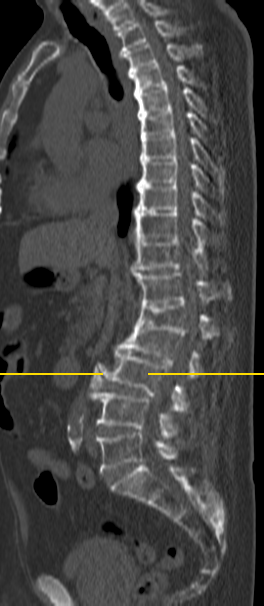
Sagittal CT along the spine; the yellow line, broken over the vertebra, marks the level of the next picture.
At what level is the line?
Level: L3.
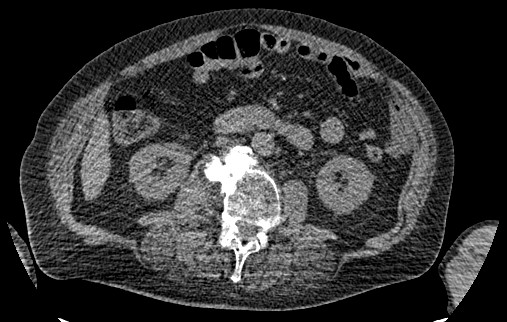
CT, axial slice, soft-tissue window.
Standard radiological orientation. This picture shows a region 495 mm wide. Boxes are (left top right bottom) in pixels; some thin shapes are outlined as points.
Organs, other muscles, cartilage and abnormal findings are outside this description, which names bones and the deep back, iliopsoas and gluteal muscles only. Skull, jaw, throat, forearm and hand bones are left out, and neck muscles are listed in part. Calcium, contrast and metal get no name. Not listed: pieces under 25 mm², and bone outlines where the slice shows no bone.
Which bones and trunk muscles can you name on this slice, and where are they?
On this slice:
- Part of L2: outline 230,236 238,239 242,248 255,240 258,243 258,250 249,253 241,263 237,281 232,279 236,265 235,251 226,245
- L3: (210 156 280 247)
- Left paraspinal muscles: (248 246 327 290)
- Right paraspinal muscles: (148 232 228 277)
- Left psoas muscle: (283 180 305 230)
- Right psoas muscle: (175 165 211 220)